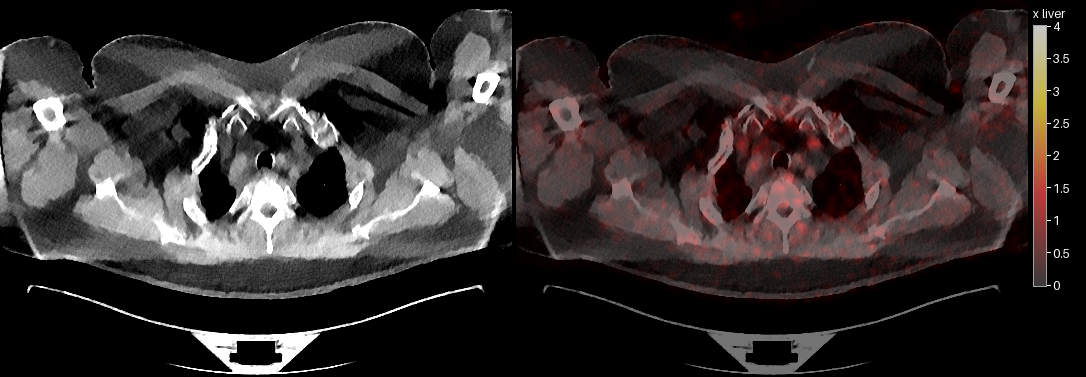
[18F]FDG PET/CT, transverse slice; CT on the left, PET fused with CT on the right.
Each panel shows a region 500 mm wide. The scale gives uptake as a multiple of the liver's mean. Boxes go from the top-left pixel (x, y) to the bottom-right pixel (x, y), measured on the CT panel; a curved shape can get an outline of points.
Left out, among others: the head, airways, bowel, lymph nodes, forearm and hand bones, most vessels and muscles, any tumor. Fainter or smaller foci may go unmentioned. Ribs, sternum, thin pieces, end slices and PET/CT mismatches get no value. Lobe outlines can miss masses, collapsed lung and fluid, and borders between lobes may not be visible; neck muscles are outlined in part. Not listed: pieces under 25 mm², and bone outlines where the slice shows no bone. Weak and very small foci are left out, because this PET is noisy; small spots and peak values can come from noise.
The slice passes through the thoracic inlet.
Outlined structures:
- Left upper lobe: (296, 142) to (350, 217); mean uptake 0.2 times the liver's
- Right upper lobe: (196, 164) to (235, 217); mean uptake 0.3 times the liver's
- Left deep back muscles: (275, 222) to (305, 253); mean uptake 0.4 times the liver's
- Right deep back muscles: (231, 222) to (265, 252); mean uptake 0.4 times the liver's
- Left clavicle: (285, 115) to (297, 126)
- Right clavicle: (227, 115) to (243, 129)
- Left humerus: (474, 69) to (499, 101); mean uptake 0.2 times the liver's
- Right humerus: (32, 96) to (63, 129); mean uptake 0.3 times the liver's
- Left scapula: outline (425, 181) (438, 187) (440, 193) (436, 197) (421, 198) (417, 206) (404, 215) (393, 220) (378, 221) (370, 228) (367, 238) (355, 232) (359, 225) (407, 210) (421, 193); mean uptake 0.3 times the liver's
- Right scapula: outline (106, 179) (114, 182) (117, 197) (130, 211) (175, 228) (182, 234) (182, 241) (161, 243) (154, 223) (145, 221) (137, 225) (115, 200) (96, 197) (96, 185); mean uptake 0.3 times the liver's
- Vertebra: (245, 181) to (291, 253); mean uptake 0.4 times the liver's
- Right ribs: (192, 125) to (216, 175) and (228, 191) to (248, 213) and (184, 199) to (208, 225)
- Left ribs: (311, 116) to (337, 147) and (349, 183) to (362, 210) and (286, 189) to (296, 202)